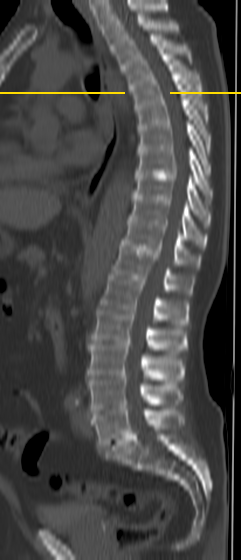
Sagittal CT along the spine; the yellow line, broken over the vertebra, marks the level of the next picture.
The line crosses the T5 vertebral body.
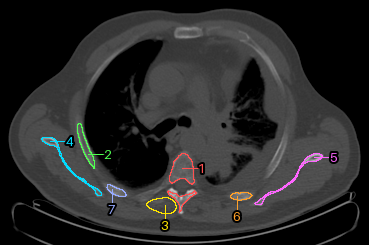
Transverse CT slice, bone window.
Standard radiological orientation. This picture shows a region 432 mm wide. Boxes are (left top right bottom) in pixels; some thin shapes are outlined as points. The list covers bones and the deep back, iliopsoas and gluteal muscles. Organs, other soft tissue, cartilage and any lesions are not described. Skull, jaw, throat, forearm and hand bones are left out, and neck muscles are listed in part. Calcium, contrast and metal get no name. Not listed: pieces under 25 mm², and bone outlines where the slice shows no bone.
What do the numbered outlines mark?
1: T5
2: right rib 4
3: right paraspinal muscles
4: right scapula
5: left scapula
6: left rib 5
7: right rib 5
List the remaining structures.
Part of T6: (169 188 176 192) and (186 190 193 193)
Left rib 3: outline 248,37 266,55 281,85 277,82 263,58 245,42
Left rib 4: outline 284,134 286,142 281,157 273,171 265,177 267,168
Right rib 3: (88 47 123 85)
Right rib 6: (139 180 167 199)
Sternum: (175 27 201 38)
Left paraspinal muscles: (186 197 216 214)